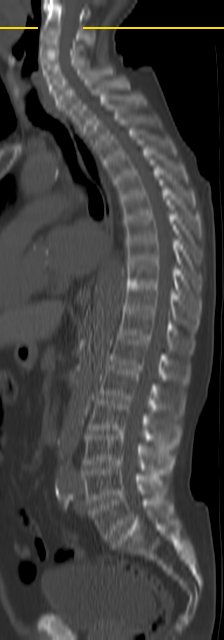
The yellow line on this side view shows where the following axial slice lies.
Level: C2.
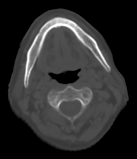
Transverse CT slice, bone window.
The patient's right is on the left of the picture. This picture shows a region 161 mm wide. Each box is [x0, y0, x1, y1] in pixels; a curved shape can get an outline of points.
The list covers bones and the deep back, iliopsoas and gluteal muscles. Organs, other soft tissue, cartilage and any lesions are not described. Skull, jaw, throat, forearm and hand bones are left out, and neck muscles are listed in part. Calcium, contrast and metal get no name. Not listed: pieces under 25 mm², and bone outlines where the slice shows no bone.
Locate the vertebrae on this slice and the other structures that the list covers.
C2 vertebra: [47, 86, 91, 121]